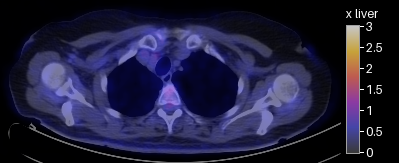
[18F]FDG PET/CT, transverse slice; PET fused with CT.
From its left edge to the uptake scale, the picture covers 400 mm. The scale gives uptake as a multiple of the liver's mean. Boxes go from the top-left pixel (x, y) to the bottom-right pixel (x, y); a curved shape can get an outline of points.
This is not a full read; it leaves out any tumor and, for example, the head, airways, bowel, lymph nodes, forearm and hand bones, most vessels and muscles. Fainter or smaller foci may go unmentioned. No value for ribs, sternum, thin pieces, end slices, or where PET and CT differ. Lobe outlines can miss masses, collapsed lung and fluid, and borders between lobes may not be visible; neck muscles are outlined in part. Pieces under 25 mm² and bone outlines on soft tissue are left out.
The slice passes through the chest.
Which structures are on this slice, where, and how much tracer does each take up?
The upper lobe of the left lung is at (172, 53) to (237, 115), about 0.2 x liver. Upper lobe of the right lung, (108, 58) to (161, 115), about 0.3 x liver. Left paraspinal muscles, (174, 117) to (194, 132), about 0.3 x liver. Right paraspinal muscles, (142, 116) to (165, 132), about 0.3 x liver. Left clavicle: (186, 34) to (203, 47). Right clavicle at (134, 34) to (156, 49). The left humerus is at (271, 74) to (299, 103), about 0.2 x liver. The right humerus is at (41, 62) to (68, 92), about 0.3 x liver. Left scapula outline (270, 88) (281, 104) (268, 108) (273, 119) (266, 131) (259, 133) (261, 114) (258, 111) (238, 116) (252, 109) (255, 101) (263, 97): about 0.3 x liver. Right scapula outline (68, 78) (73, 87) (83, 94) (87, 103) (75, 101) (72, 104) (71, 124) (66, 123) (61, 111) (67, 99) (56, 93): about 0.4 x liver. Sternum: (177, 30) to (189, 39) and (154, 30) to (164, 39). Vertebrae (parts of two levels) (158, 84) to (179, 104) and (158, 109) to (164, 114) and (174, 110) to (180, 114) and (159, 114) to (180, 132): about 0.8 x liver. The right ribs are at (119, 51) to (135, 64) and (101, 76) to (106, 91) and (108, 109) to (119, 117). Left ribs at (206, 47) to (222, 62) and (237, 79) to (242, 93) and (226, 106) to (237, 116) and (183, 108) to (199, 121).